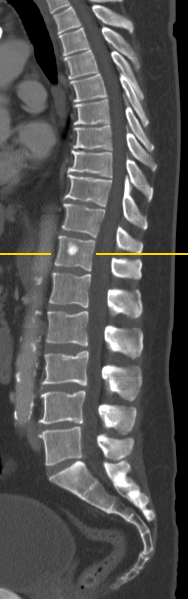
The yellow line on this side view shows where the following axial slice lies.
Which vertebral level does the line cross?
The slice is at T12.
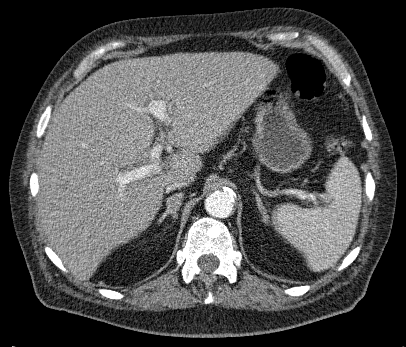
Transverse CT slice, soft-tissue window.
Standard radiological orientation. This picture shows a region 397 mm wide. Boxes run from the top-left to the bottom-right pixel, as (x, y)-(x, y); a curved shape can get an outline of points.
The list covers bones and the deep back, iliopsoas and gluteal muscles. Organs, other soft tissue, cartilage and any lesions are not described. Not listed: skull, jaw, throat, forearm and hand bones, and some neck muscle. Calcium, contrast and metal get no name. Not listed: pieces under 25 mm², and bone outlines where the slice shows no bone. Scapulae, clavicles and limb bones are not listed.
T12: (181, 218)-(235, 281). Left rib 7: (336, 69)-(349, 83). Left rib 8: (363, 116)-(371, 138). Left rib 9 at (367, 173)-(374, 198). Left rib 10 at (340, 247)-(359, 269). Left rib 11: (286, 285)-(309, 295). Right rib 8: (38, 107)-(49, 135). The right rib 9 is at (30, 173)-(37, 193). Right rib 10: (46, 247)-(65, 269). The right rib 11 is at (99, 290)-(121, 298). Right rib 12: (177, 251)-(183, 265). Left paraspinal muscles: (215, 279)-(280, 309). Right paraspinal muscles at (135, 279)-(202, 307).